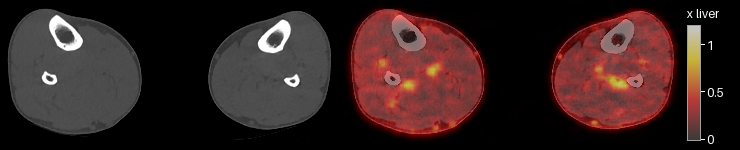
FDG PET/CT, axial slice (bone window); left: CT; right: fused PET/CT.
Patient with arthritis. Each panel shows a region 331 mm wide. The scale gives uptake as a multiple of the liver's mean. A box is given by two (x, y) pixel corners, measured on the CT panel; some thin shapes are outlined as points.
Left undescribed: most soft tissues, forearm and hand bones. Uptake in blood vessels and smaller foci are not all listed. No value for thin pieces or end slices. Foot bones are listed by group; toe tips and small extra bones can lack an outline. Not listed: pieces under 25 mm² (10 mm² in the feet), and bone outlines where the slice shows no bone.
Lower legs.
Structures:
- Left fibula: (285, 74)-(300, 86)
- Right fibula: (42, 70)-(56, 85)
- Left tibia: (258, 18)-(291, 54); mean uptake 0.1 times the liver's
- Right tibia: (48, 14)-(82, 51); mean uptake 0.1 times the liver's